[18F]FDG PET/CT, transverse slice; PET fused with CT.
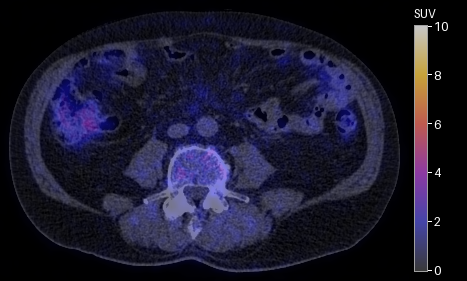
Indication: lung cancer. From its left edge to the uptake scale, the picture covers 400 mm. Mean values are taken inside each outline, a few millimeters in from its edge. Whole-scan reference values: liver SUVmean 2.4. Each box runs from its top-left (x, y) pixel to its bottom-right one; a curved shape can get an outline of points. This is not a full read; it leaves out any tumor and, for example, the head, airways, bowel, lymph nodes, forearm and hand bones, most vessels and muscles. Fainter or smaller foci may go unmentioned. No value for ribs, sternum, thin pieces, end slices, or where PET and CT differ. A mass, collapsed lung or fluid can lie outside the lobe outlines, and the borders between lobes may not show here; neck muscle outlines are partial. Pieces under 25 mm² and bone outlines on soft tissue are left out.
The slice passes through the abdomen.
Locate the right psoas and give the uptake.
At (132, 140) to (165, 185); SUVmean 0.9.
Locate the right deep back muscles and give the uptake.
At (121, 206) to (187, 249); SUVmean 0.8.
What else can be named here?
Aorta: (195, 116) to (217, 136); SUVmean 1.2, below the liver
Inferior vena cava: (168, 123) to (188, 138); SUVmean 1.1, below the liver
Left deep back muscles: (205, 203) to (267, 250); SUVmean 1.0
Vertebrae (parts of two levels): (145, 146) to (248, 216) and (203, 200) to (219, 212) and (172, 202) to (192, 216) and (188, 217) to (200, 236); SUVmean 1.9
Left psoas: (232, 143) to (268, 187); SUVmean 0.8